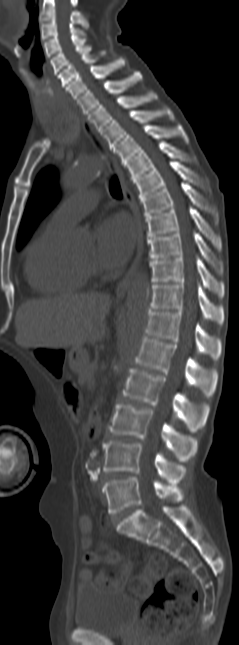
CT, curved sagittal reformat along the spine, bone window.
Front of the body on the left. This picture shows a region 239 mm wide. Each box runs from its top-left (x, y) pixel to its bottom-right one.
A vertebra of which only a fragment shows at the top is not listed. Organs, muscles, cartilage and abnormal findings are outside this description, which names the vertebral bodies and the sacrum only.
Vertebral levels from the top down:
C2: (39, 0) to (55, 20) (only partly shown)
C3: (41, 24) to (57, 37)
C4: (45, 39) to (59, 54)
C5: (52, 56) to (65, 68)
C6: (60, 68) to (74, 82)
C7: (68, 80) to (84, 95)
T1: (79, 94) to (96, 111)
T2: (89, 109) to (109, 126)
T3: (103, 124) to (122, 143)
T4: (116, 139) to (138, 160)
T5: (128, 154) to (150, 175)
T6: (137, 172) to (163, 195)
T7: (142, 192) to (172, 212)
T8: (147, 213) to (177, 233)
T9: (150, 237) to (181, 257)
T10: (152, 260) to (182, 281)
T11: (152, 285) to (182, 308)
T12: (147, 312) to (179, 338)
L1: (137, 339) to (174, 369)
L2: (125, 369) to (163, 402)
L3: (111, 405) to (151, 437)
L4: (105, 441) to (140, 470)
L5: (104, 477) to (138, 512)
Sacrum and coccyx: (116, 507) to (223, 626)